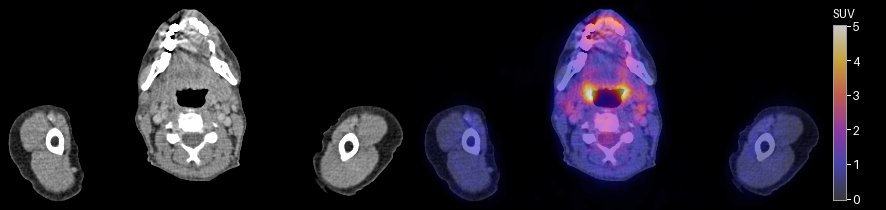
18F-FDG PET/CT, transverse slice; CT on the left, PET fused with CT on the right.
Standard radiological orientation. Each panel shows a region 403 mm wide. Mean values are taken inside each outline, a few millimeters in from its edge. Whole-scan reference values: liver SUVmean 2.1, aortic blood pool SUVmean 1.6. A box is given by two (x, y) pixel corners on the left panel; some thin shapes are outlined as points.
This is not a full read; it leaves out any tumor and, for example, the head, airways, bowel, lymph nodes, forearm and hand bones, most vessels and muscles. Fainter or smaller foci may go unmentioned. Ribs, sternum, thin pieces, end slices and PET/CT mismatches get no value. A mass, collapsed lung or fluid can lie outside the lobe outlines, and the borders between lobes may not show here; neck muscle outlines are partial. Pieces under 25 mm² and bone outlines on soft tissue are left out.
Level of the middle cervical spine.
[{"structure": "left humerus", "location": "(338, 134)-(357, 161)", "uptake": "mean SUV 0.7"}, {"structure": "right humerus", "location": "(46, 129)-(63, 154)", "uptake": "mean SUV 0.9"}, {"structure": "cervical vertebrae (parts of two levels)", "location": "(179, 113)-(201, 130) and (167, 122)-(172, 127) and (205, 133)-(216, 142) and (167, 134)-(178, 142) and (184, 142)-(204, 162)", "uptake": "mean SUV 2.2"}]
A focus of increased uptake lies at the level of the middle of the neck, right of the midline, in front of the spine, at (165, 82)-(181, 102); peak above the display maximum of SUV 5. There is a focus of increased uptake at the level of the middle of the neck, left of the midline, in front of the spine (peak above the display maximum of SUV 5), at (195, 82)-(215, 101). A focus of increased uptake lies at the level of the middle of the neck, over 4 cm in front of the spine, near the midline, at (176, 18)-(204, 25); SUV up to 3.2 here.